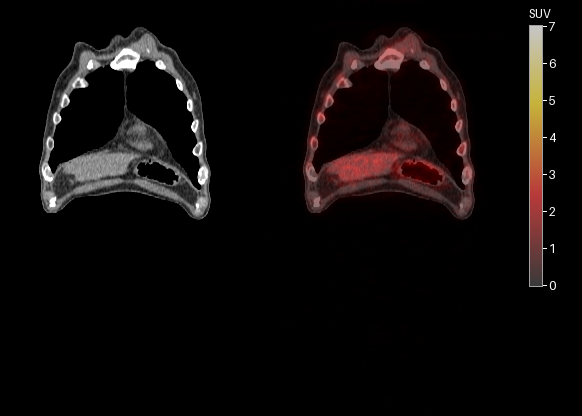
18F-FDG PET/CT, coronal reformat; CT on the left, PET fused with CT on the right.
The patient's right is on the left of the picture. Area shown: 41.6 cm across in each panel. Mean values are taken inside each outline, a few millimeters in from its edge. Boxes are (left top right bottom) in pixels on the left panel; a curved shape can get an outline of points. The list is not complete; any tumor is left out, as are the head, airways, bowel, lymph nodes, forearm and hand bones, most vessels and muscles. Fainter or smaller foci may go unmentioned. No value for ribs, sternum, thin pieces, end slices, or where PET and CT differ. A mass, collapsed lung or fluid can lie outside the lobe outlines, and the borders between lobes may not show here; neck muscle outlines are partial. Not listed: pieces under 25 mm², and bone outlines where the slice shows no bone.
The plane lies in the front part of the trunk.
Structures:
Liver: (63 154 138 181); SUVmean 1.9
Right lower lobe: (49 163 56 170)
Right middle lobe: (49 105 122 162); SUVmean 0.2
Left upper lobe: (127 62 197 185); SUVmean 0.2
Right upper lobe: (71 67 122 113); SUVmean 0.2
Stomach: (134 159 178 185); SUVmean 1.1
Right ventricle: (132 124 152 149)
Sternum: (111 49 138 68)
Right ribs: (87 62 91 68) and (73 79 82 87) and (61 96 69 106) and (53 114 60 123) and (46 137 53 145) and (42 165 47 175)
Left ribs: (159 60 164 68) and (176 81 181 91) and (186 101 191 111) and (191 120 197 130) and (193 142 200 155) and (200 167 206 171)